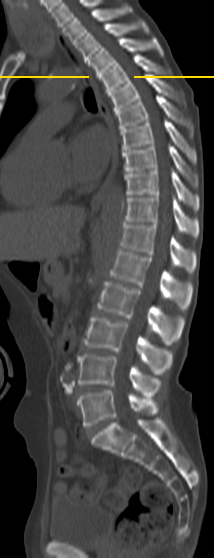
Sagittal CT along the spine; the yellow line, broken over the vertebra, marks the level of the next picture.
Level: T5.
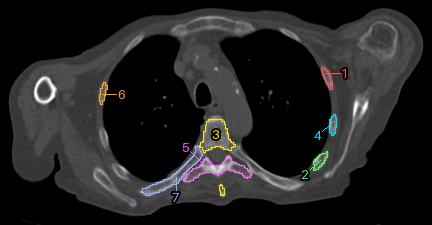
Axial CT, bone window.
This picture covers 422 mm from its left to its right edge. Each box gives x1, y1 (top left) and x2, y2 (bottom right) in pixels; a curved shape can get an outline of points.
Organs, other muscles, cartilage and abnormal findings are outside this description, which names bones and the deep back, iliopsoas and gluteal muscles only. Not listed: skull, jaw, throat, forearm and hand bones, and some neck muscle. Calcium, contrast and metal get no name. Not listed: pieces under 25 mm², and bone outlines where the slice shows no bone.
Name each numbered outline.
1: left 3rd rib
2: left 5th rib
3: T5 vertebra
4: left 4th rib
5: T6 vertebra
6: right 3rd rib
7: right 6th rib
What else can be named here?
Left 2nd rib: x1=280 y1=28 x2=299 y2=41
Left 6th rib: outline 235,145 263,170 301,184 293,189 283,189 269,183 233,155
Right 2nd rib: x1=123 y1=34 x2=142 y2=53
Right 4th rib: x1=100 y1=128 x2=108 y2=149
Right 5th rib: x1=112 y1=164 x2=128 y2=180
Sternum: x1=183 y1=15 x2=238 y2=33
Left humerus: x1=360 y1=21 x2=397 y2=60
Right humerus: x1=33 y1=76 x2=56 y2=104
Left scapula: outline 358,95 364,95 367,99 365,115 354,128 341,162 326,177 325,171 337,160 348,139 353,104
Right scapula: outline 97,167 104,171 120,193 134,200 134,205 131,206 95,180 93,173
Left deep back muscles: x1=225 y1=174 x2=251 y2=190
Right deep back muscles: x1=186 y1=174 x2=215 y2=192